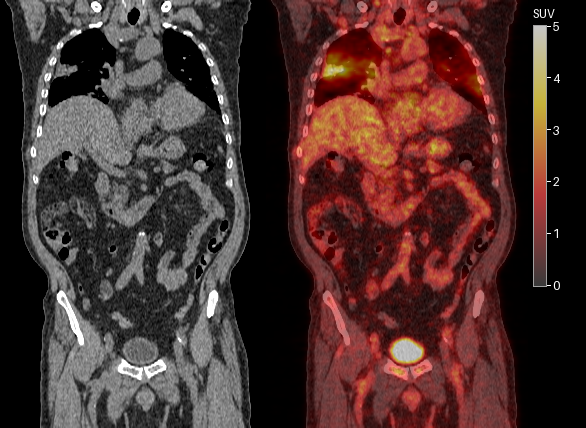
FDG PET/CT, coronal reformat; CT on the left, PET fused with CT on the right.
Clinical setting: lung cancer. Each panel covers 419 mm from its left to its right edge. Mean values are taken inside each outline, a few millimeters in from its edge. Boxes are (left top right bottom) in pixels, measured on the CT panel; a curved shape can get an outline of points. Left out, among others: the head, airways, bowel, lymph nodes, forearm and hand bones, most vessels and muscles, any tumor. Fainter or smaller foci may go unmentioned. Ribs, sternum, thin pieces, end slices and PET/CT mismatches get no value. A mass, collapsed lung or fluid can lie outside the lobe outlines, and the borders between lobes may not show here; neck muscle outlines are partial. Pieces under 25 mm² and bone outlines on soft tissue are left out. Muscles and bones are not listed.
The plane lies in the middle of the trunk.
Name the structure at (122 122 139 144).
IVC, mean SUV 1.9, below the liver.
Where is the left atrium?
At (131 98 143 108) and (148 99 157 115).
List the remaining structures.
Bladder: (122 336 157 365); peak above the display maximum of SUV 5
Left external iliac or femoral artery: (176 330 187 346); mean SUV 1.9, below the liver
Stomach with its contents: (147 137 184 159); mean SUV 2.3, similar to the liver
Right external iliac or femoral vein: (105 338 112 354)
Left lobe of the thyroid: (138 6 146 23)
Right atrium: (122 109 148 129); mean SUV 2.1, similar to the liver
Left femoral artery: (186 362 191 369)
Upper lobe of the left lung: (163 30 219 114); mean SUV 1.2, below the liver
Pancreas: (108 184 128 207) and (161 161 175 174); mean SUV 1.9, below the liver
Aorta: (134 38 158 61) and (131 231 145 266); mean SUV 2.0, below the liver
Liver: (35 96 131 172); mean SUV 2.4
Pulmonary artery: (124 62 159 85); mean SUV 2.0, below the liver
Left ventricle: (155 92 196 123); mean SUV 2.1, similar to the liver
Left external iliac or femoral vein: (173 340 185 373); mean SUV 1.1, below the liver
Heart muscle: outline 172,83 181,84 194,94 203,103 204,112 199,121 190,127 163,130 155,125 155,118 162,124 179,124 197,112 193,101 179,91 174,91 170,95 161,97 165,86; mean SUV 1.4, below the liver
Middle lobe of the right lung: (49 81 107 102); mean SUV 1.1, below the liver
Right external iliac artery: (104 332 111 341)
Left common iliac artery: (136 265 142 282)
Portal or splenic vein: outline 87,146 95,150 113,167 123,171 125,175 110,174 101,168 87,151 and (153 167 159 172); mean SUV 1.8, below the liver
Right lobe of the thyroid: (119 6 126 23)
Upper lobe of the right lung: (55 28 114 83); mean SUV 1.4 outside the focus, below the liver
Spleen: (218 146 221 151)
Right iliac artery: (116 265 135 288); mean SUV 1.8, below the liver
Focal uptake in the chest, right of the midline, next to the upper lobe of the right lung, at (58 64 82 76): SUV up to 4.6 here. There is a focus of increased uptake in the right lung field, in or next to the upper lobe of the right lung (SUV up to 3.3 here), at (66 60 70 61). There is a focus of increased uptake at the edge of the upper lobe of the right lung (SUV up to 3.3 here), at (105 73 108 74).